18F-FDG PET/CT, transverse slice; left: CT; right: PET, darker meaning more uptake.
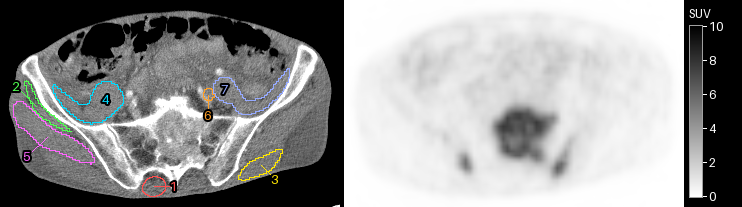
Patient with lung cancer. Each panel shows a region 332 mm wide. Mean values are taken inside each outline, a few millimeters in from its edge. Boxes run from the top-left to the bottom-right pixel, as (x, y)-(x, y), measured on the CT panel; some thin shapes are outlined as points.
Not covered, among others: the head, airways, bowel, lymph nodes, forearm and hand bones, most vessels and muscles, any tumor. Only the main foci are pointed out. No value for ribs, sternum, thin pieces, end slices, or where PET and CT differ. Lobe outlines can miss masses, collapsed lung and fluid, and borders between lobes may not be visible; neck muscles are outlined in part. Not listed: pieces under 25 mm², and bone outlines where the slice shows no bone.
Pelvis.
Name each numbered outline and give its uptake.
1: right deep back muscles, SUVmean about 0.6
2: right gluteus minimus
3: left gluteus maximus, SUVmean about 0.5
4: right iliopsoas, SUVmean about 0.8
5: right gluteus medius, SUVmean about 0.5
6: left iliac vein
7: left iliopsoas, SUVmean about 0.8
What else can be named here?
Left iliac artery: (216, 68)-(223, 74)
Right iliac artery: (126, 91)-(132, 97)
Left deep back muscles: (181, 173)-(206, 192); SUVmean about 0.7
Right gluteus maximus: outline (46, 154) (58, 155) (76, 165) (94, 169) (115, 183) (118, 191) (98, 190) (59, 173) (47, 162); SUVmean about 0.5
Left gluteus medius: outline (316, 78) (323, 81) (326, 89) (320, 116) (309, 114) (285, 137) (247, 157) (246, 149) (253, 137) (267, 121) (297, 103); SUVmean about 0.5
Left ilium: outline (298, 44) (308, 46) (317, 57) (311, 74) (299, 93) (260, 121) (240, 155) (237, 170) (222, 184) (213, 185) (209, 175) (215, 170) (219, 149) (232, 131) (235, 118) (262, 114) (278, 99) (289, 82); SUVmean about 1.1 away from the focus
Right ilium: outline (30, 55) (37, 55) (38, 68) (62, 108) (86, 125) (109, 125) (125, 155) (126, 167) (135, 181) (131, 180) (134, 188) (123, 187) (110, 177) (89, 141) (42, 105) (32, 81) (22, 73) (22, 63); SUVmean about 1.1 away from the focus
Sacrum: (110, 97)-(234, 190); SUVmean about 0.9 outside the focus
An area of increased uptake lies at the edge of the sacrum, covering (150, 107)-(210, 160); peak SUV 7.8 in this picture. Focal uptake at the edge of the left ilium, at (209, 160)-(221, 174): peak SUV 6.2 in this picture. There is a focus of increased uptake in the right ilium (peak SUV 5.5 in this picture), at (118, 156)-(125, 169).